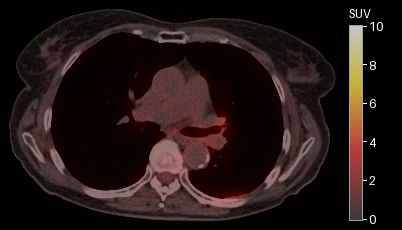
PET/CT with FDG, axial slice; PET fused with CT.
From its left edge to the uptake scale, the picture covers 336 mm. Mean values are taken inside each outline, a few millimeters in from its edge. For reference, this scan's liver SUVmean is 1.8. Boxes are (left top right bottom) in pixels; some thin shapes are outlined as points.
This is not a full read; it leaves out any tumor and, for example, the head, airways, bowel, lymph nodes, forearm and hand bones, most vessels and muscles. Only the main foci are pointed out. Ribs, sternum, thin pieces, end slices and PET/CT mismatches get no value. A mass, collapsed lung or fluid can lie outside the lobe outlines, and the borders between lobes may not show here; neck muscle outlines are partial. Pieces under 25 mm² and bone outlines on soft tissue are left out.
Thoracic level.
Anatomy and uptake:
Left lower lobe: (190 147 269 197); SUVmean about 0.6, well below the liver
Right lower lobe: (77 133 164 189); SUVmean about 0.4, well below the liver
Left upper lobe: (181 42 283 169); SUVmean about 0.3, well below the liver
Right upper lobe: (51 33 183 177); SUVmean about 0.3, well below the liver
Aorta: (153 67 183 97) and (182 141 207 167); SUVmean about 1.0, below the liver
Pulmonary artery: (138 75 207 127); SUVmean about 1.0, below the liver
Left deep back muscles: (167 193 198 209); SUVmean about 0.7
Right deep back muscles: (131 190 158 206); SUVmean about 0.7
Left scapula: (279 137 313 180)
Right scapula: (23 133 42 160)
Sternum: (157 31 186 42)
Vertebrae (parts of two levels): (150 142 181 172) and (151 178 160 184) and (170 181 178 186) and (151 182 178 200)
Right ribs: (62 53 78 75) and (45 110 50 132) and (51 150 64 174) and outline 148,166 151,171 150,178 129,195 96,197 85,191 120,190 129,187 145,175
Left ribs: (273 78 284 101) and (282 130 289 152) and (265 168 278 189) and outline 184,169 188,181 198,191 217,199 243,199 243,203 219,206 200,201 183,186 180,176